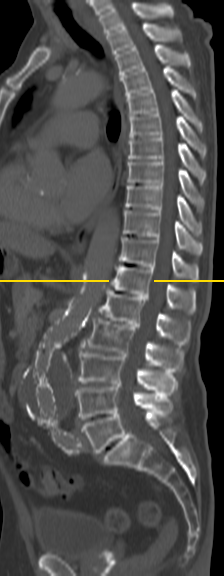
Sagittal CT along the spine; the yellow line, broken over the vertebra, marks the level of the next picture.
The line runs through the body of T12.
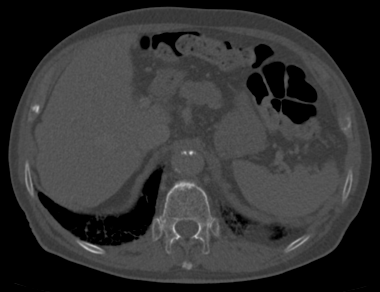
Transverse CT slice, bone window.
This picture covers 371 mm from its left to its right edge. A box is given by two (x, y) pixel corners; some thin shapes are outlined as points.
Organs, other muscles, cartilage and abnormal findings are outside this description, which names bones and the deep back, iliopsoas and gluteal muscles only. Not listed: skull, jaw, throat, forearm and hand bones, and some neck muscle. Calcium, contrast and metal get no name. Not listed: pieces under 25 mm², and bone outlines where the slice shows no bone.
[{"structure": "part of T11", "location": "(182, 261)-(192, 268)"}, {"structure": "T12", "location": "(160, 181)-(212, 254)"}, {"structure": "left rib 9", "location": "(342, 117)-(352, 136)"}, {"structure": "left rib 10", "location": "(342, 170)-(352, 202)"}, {"structure": "left rib 11", "location": "(285, 237)-(309, 251)"}, {"structure": "left rib 12", "location": "(212, 223)-(219, 235)"}, {"structure": "right rib 9", "location": "(28, 104)-(38, 119)"}, {"structure": "right rib 10", "location": "(25, 163)-(33, 197)"}, {"structure": "right rib 11", "location": "(77, 241)-(104, 252)"}, {"structure": "right rib 12", "location": "(151, 219)-(161, 240)"}, {"structure": "left paraspinal muscles", "location": "(194, 244)-(265, 269)"}, {"structure": "right paraspinal muscles", "location": "(122, 244)-(181, 268)"}]